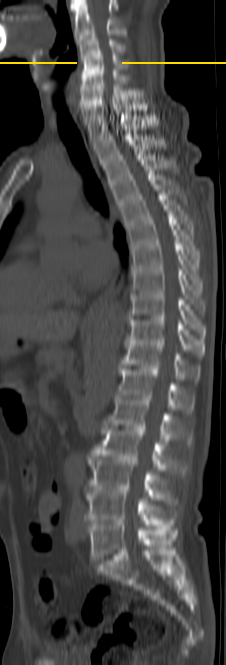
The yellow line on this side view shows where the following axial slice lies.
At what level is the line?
The line crosses the C4 vertebral body.
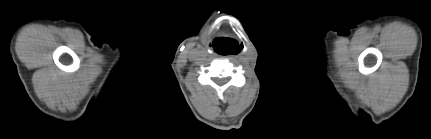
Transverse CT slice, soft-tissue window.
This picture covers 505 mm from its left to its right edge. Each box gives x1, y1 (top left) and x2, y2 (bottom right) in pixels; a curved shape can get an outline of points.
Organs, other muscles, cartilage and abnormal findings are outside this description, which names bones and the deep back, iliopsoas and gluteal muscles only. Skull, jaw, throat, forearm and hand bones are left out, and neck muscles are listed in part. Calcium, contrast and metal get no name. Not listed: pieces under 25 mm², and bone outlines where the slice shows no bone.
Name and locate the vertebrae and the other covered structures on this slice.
C4: x1=198 y1=60 x2=243 y2=100. Left humerus at x1=359 y1=47 x2=382 y2=73. Right humerus: x1=53 y1=46 x2=78 y2=71.